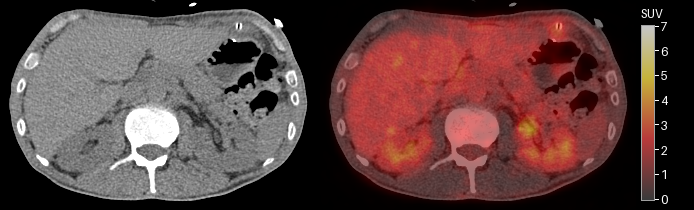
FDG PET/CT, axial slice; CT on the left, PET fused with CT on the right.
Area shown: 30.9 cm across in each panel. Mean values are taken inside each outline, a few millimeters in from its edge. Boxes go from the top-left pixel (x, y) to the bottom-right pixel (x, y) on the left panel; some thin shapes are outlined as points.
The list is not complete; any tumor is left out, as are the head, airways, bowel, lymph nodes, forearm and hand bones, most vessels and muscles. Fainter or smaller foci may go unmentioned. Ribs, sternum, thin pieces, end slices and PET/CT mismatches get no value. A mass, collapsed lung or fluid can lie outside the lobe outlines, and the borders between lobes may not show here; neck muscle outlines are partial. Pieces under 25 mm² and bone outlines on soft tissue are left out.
Abdominal level.
Left kidney, (195, 126) to (253, 168), SUVmean about 2.9, above the liver. Right kidney (58, 131) to (86, 168) and (98, 128) to (106, 136): SUVmean about 2.9, above the liver. Liver, (24, 23) to (222, 156), SUVmean about 2.2. The pancreas is at (152, 64) to (216, 102) and (211, 103) to (223, 113), SUVmean about 1.9, similar to the liver. Spleen, (255, 104) to (287, 159), SUVmean about 1.4, below the liver. Stomach (204, 40) to (257, 85): SUVmean about 1.1, below the liver. The aorta is at (147, 80) to (166, 99), SUVmean about 2.1, similar to the liver. Inferior vena cava (121, 81) to (142, 100): SUVmean about 2.3, similar to the liver. Left deep back muscles (158, 166) to (220, 197): SUVmean about 0.6. The right deep back muscles are at (86, 168) to (146, 196), SUVmean about 0.6. Left psoas: (180, 117) to (191, 153). The right psoas is at (111, 120) to (123, 153), SUVmean about 0.9. The vertebra is at (123, 109) to (177, 191), SUVmean about 1.9. Right ribs: (24, 54) to (37, 68) and (18, 78) to (25, 91) and (18, 118) to (23, 134) and (37, 155) to (46, 164). Left ribs at (286, 71) to (296, 87) and (291, 92) to (297, 103) and (288, 123) to (294, 137) and (264, 158) to (273, 164).
Increased uptake in or close to the left kidney lies at (206, 125) to (213, 133); peak SUV 4.5 in this picture.